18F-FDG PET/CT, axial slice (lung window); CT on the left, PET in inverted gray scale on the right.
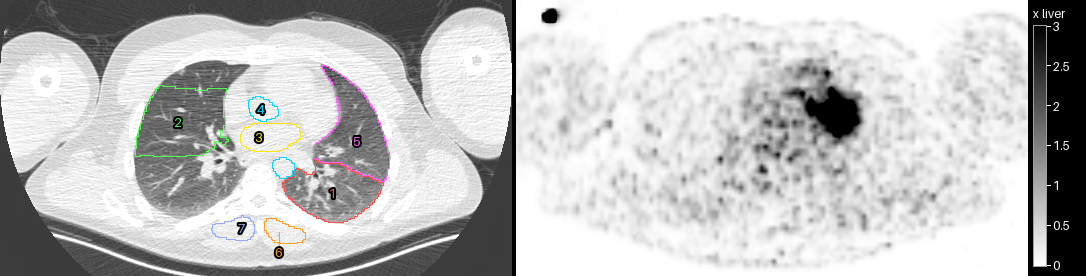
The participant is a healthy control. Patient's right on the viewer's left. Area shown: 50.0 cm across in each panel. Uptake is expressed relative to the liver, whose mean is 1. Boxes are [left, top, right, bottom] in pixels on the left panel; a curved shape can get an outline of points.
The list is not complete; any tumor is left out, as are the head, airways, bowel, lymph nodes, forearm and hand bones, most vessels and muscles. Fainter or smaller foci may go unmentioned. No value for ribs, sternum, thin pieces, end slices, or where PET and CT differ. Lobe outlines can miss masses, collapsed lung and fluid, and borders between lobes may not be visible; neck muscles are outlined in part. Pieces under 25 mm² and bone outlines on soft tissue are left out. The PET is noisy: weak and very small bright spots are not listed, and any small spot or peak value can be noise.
The slice passes through the chest.
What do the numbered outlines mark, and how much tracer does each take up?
1: left lower lobe, mean uptake 0.5 times the liver's
2: right middle lobe, mean uptake 0.3 times the liver's
3: left atrium, mean uptake 1.0 times the liver's
4: aorta, mean uptake 0.9 times the liver's
5: left upper lobe, mean uptake 0.5 times the liver's
6: left deep back muscles, mean uptake 0.4 times the liver's
7: right deep back muscles, mean uptake 0.2 times the liver's
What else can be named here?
Right lower lobe: [135, 156, 244, 218] and [224, 142, 232, 148]; mean uptake 0.5 times the liver's
Right upper lobe: [161, 60, 248, 89]; mean uptake 0.2 times the liver's
Myocardium: [291, 89, 337, 137]; over 3 x liver, where the scale ends
Right atrium: [224, 86, 247, 120]; mean uptake 1.0 times the liver's
Right ventricle: [263, 64, 314, 102]; mean uptake 1.3 times the liver's
Left humerus: [463, 46, 490, 74]; mean uptake 0.2 times the liver's
Right humerus: [31, 66, 60, 96]; mean uptake 0.3 times the liver's
Left scapula: outline 412,191 414,195 407,208 390,220 385,220 386,213
Right scapula: outline 106,190 112,193 132,218 142,224 133,225 114,214 103,200 102,196; mean uptake 0.4 times the liver's
Sternum: [243, 45, 277, 63]
Vertebrae (parts of two levels): [220, 164, 296, 223] and [257, 220, 262, 233]; mean uptake 0.6 times the liver's
Right ribs: [177, 57, 198, 68] and [129, 104, 142, 136] and [124, 152, 133, 177] and outline 236,189 240,189 238,198 230,202 218,218 188,230 178,230 178,223 208,211 and [135, 197, 151, 217]
Left ribs: [326, 58, 348, 76] and [377, 106, 390, 136] and [389, 155, 397, 179] and outline 278,191 288,202 311,217 347,226 347,230 331,234 309,227 299,221 287,202 279,199 and [372, 194, 388, 217]
A focus of increased uptake lies beside the right arm, where the CT shows air, at [25, 8, 43, 22]; peak over 3 x liver, where the scale ends. Tracer in an arm vein, in the injection line or on the skin can give uptake in or beside an arm.